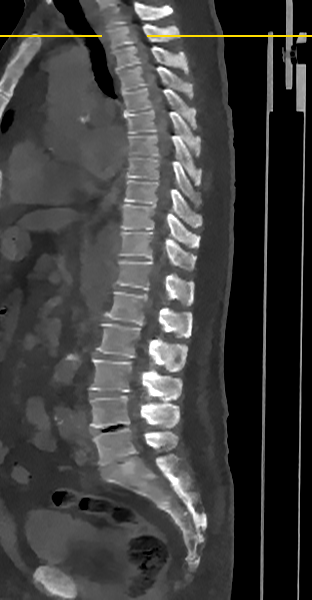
Sagittal CT along the spine; the yellow line, broken over the vertebra, marks the level of the next picture.
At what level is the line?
The line crosses the T2 vertebral body.
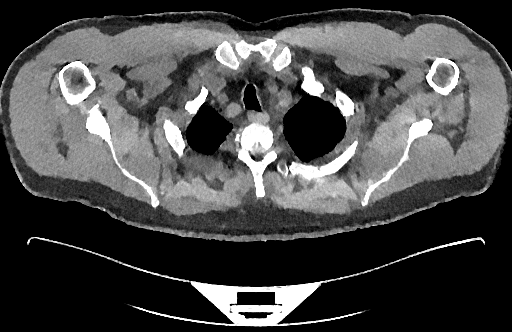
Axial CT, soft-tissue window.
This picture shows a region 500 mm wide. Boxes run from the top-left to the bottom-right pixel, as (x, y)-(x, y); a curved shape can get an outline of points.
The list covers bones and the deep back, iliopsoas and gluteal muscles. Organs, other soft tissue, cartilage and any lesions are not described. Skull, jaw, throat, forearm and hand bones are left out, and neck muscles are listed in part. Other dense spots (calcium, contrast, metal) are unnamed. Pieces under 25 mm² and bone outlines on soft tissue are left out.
T2 vertebra: (241, 124)-(273, 148) and outline (238, 152) (248, 155) (255, 163) (262, 161) (266, 155) (276, 154) (260, 175) (263, 196) (257, 196) (257, 186) (251, 168) (238, 157). The part of T3 is at (277, 163)-(287, 176). The left 1st rib is at (301, 62)-(322, 94). Left 2nd rib: (335, 88)-(353, 111). The left 3rd rib is at outline (357, 138) (353, 154) (333, 173) (308, 177) (289, 168) (291, 163) (312, 168) (327, 165) (344, 154). Right 1st rib: (185, 87)-(207, 112). The right 2nd rib is at (163, 120)-(182, 153). The sternum is at (232, 39)-(279, 59). Left clavicle at (273, 47)-(292, 69). The right clavicle is at (215, 40)-(240, 67). The left humerus is at (428, 57)-(460, 93). Right humerus at (58, 60)-(94, 104). Left scapula at outline (425, 119) (432, 122) (429, 132) (412, 142) (400, 167) (370, 194) (369, 201) (364, 204) (368, 188) (383, 180) (404, 158) (411, 125). Right scapula at outline (93, 108) (108, 125) (112, 150) (120, 167) (148, 186) (157, 204) (153, 205) (146, 189) (118, 167) (109, 145) (87, 130) (87, 117). The left deep back muscles are at (264, 169)-(294, 197). The right deep back muscles are at (217, 166)-(253, 196).